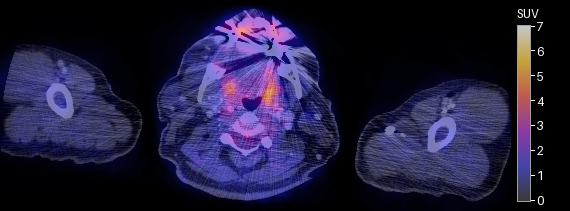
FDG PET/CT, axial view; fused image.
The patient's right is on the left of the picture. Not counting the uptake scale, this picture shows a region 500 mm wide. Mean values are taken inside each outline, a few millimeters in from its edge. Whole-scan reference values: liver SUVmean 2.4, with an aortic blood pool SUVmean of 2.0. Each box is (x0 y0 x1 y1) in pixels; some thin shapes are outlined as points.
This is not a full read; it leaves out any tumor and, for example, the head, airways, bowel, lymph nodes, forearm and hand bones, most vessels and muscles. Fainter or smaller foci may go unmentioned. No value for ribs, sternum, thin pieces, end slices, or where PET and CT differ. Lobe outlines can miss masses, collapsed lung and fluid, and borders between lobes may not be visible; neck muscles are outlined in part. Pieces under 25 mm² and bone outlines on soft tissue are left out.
Level of the upper cervical spine.
Left humerus (427 116 455 152): SUVmean 1.1. Right humerus, (47 83 73 119), SUVmean 1.2. The cervical vertebrae (parts of two levels) are at (239 113 257 121) and (232 121 263 135) and (219 133 257 155) and (262 136 271 148).
A focus of increased uptake lies at the level of the upper neck, left of the midline, in front of the spine, at (260 70 278 105); peak SUV 4.9 in this picture. A focus of increased uptake lies at the level of the upper neck, over 4 cm in front of the spine, near the midline, at (235 26 252 36); peak SUV 4.2 in this picture. A focus of increased uptake lies at the level of the upper neck, right of the midline, in front of the spine, at (224 81 235 97); peak SUV 4.1 in this picture. A focus of increased uptake lies at the level of the upper neck, over 4 cm in front of the spine, at (270 25 278 36); peak SUV 3.3 in this picture.